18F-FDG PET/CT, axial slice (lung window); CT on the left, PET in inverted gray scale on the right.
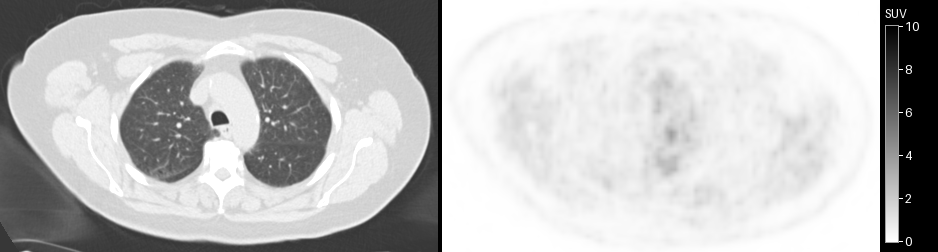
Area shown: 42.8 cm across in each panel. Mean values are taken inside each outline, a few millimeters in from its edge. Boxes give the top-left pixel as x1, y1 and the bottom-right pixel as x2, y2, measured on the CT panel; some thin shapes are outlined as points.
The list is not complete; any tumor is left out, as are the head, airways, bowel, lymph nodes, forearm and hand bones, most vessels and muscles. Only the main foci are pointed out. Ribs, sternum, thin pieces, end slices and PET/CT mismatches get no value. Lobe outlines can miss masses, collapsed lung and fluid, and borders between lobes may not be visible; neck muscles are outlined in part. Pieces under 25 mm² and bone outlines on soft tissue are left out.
Thoracic level.
Outlined structures:
- Left lower lobe: x1=244 y1=141 x2=325 y2=188; SUVmean about 0.6
- Right lower lobe: x1=160 y1=164 x2=199 y2=181
- Left upper lobe: x1=241 y1=58 x2=331 y2=144; SUVmean about 0.6
- Right upper lobe: x1=120 y1=61 x2=219 y2=178; SUVmean about 0.7
- Aorta: x1=209 y1=73 x2=257 y2=147; SUVmean about 1.5
- Left deep back muscles: x1=226 y1=189 x2=259 y2=211; SUVmean about 0.9
- Right deep back muscles: x1=181 y1=185 x2=216 y2=209; SUVmean about 0.8
- Left scapula: outline 364,138 370,138 371,142 357,151 348,176 331,191 327,203 319,205 324,195 347,173 352,163 355,148 358,142
- Right scapula: outline 78,116 90,123 91,148 121,190 121,194 110,189 107,173 91,153 86,129 76,122
- Sternum: x1=206 y1=41 x2=244 y2=57
- Vertebra: x1=200 y1=142 x2=243 y2=201; SUVmean about 1.7
- Right ribs: x1=130 y1=68 x2=149 y2=91 and x1=112 y1=115 x2=117 y2=141 and x1=203 y1=157 x2=207 y2=168 and x1=127 y1=165 x2=148 y2=184
- Left ribs: x1=286 y1=55 x2=311 y2=77 and x1=330 y1=98 x2=339 y2=131 and x1=307 y1=155 x2=333 y2=184 and x1=239 y1=162 x2=242 y2=173